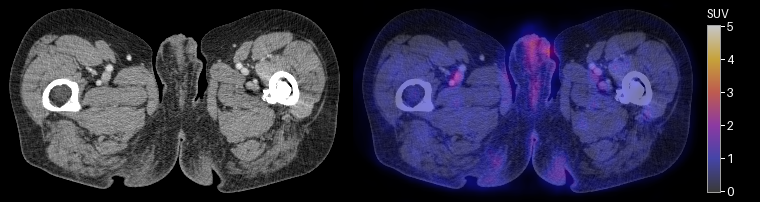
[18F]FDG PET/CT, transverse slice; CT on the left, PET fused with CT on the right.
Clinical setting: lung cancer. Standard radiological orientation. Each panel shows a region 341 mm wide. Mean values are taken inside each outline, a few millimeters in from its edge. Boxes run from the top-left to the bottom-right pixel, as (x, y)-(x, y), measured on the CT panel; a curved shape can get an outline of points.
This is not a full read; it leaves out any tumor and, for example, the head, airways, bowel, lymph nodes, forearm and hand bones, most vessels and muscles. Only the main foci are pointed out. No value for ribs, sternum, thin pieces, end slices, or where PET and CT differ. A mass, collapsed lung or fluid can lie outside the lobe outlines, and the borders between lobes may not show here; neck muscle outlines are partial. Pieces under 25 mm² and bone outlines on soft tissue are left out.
Upper thighs.
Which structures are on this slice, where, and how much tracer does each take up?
| Structure | Location | Uptake |
|---|---|---|
| left gluteus maximus | (251, 129)-(296, 169) | SUVmean about 0.6 |
| right gluteus maximus | (46, 123)-(117, 172) | SUVmean about 0.7 |
| left femur | (264, 70)-(299, 105) | SUVmean about 0.7 |
| right femur | (42, 78)-(80, 111) | SUVmean about 0.9 |